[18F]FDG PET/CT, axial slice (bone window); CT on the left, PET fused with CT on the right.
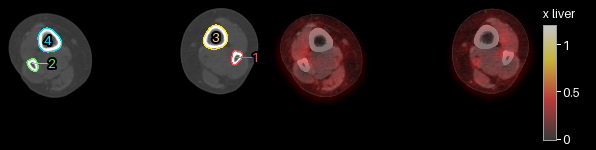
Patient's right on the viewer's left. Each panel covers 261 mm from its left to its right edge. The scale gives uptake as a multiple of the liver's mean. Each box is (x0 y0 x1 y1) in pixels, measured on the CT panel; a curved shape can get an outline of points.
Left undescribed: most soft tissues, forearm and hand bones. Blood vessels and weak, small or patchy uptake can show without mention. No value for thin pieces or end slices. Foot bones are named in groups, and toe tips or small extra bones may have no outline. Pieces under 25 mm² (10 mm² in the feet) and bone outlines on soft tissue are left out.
The slice passes through the lower legs.
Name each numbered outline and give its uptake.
1: left fibula
2: right fibula
3: left tibia, mean uptake 0.1 times the liver's
4: right tibia, mean uptake 0.1 times the liver's